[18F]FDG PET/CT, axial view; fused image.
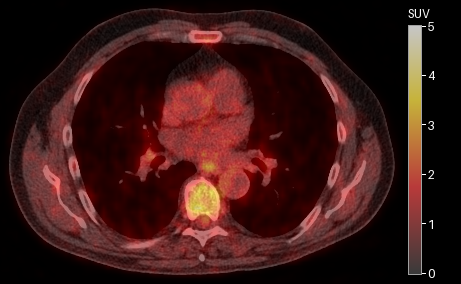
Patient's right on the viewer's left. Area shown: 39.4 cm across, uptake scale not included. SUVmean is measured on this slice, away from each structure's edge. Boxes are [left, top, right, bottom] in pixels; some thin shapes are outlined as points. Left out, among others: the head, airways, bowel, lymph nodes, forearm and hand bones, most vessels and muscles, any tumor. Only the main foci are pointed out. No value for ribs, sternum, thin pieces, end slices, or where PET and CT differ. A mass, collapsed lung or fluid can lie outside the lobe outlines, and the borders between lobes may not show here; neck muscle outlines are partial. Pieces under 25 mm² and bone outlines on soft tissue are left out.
The slice passes through the chest.
Left lower lobe [231, 148, 335, 235]: SUVmean 0.6. Right lower lobe [74, 142, 194, 237]: SUVmean 0.6. Right middle lobe, [72, 71, 161, 153], SUVmean 0.5. Left upper lobe [214, 44, 336, 157]: SUVmean 0.4. Right upper lobe, [100, 42, 199, 86], SUVmean 0.3. Left atrium, [179, 128, 230, 161], SUVmean 1.6. Right atrium at [163, 85, 171, 113]. Aorta [172, 85, 208, 118] and [219, 168, 250, 198]: SUVmean 1.6. Main pulmonary artery, [208, 68, 242, 110], SUVmean 1.3. The left deep back muscles are at [209, 238, 245, 257], SUVmean 0.8. Right deep back muscles [160, 238, 198, 258]: SUVmean 1.0. Left scapula: outline 363,162 365,162 365,167 359,181 348,191 342,204 328,216 325,216 327,211 339,202 342,190 352,181. The right scapula is at outline 45,166 59,179 60,199 71,212 83,220 85,227 81,226 60,203 56,188 43,173. Sternum at [188, 30, 222, 42]. Vertebrae (parts of two levels) [185, 179, 219, 220] and [183, 225, 228, 244] and [200, 255, 204, 260]: SUVmean 3.0. Right ribs: [74, 73, 91, 104] and [63, 125, 71, 146] and [69, 158, 79, 180] and [80, 190, 97, 224] and [129, 239, 160, 246]. The left ribs are at [322, 76, 338, 103] and [337, 122, 344, 143] and [328, 164, 338, 187] and [288, 207, 319, 241].